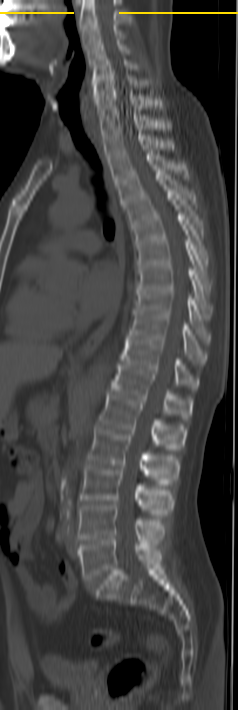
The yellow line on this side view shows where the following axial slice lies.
The slice is at C2.
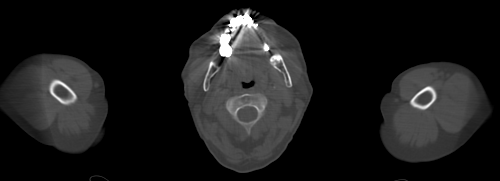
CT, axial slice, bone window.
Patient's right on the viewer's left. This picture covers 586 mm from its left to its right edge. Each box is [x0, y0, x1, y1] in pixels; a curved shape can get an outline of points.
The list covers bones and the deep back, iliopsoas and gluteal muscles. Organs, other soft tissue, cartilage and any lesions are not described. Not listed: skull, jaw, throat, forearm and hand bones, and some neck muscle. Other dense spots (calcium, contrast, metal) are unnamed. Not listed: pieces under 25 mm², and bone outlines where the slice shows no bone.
On this slice:
C2 vertebra: [227, 94, 266, 134]
Left humerus: [410, 86, 436, 109]
Right humerus: [49, 79, 76, 104]